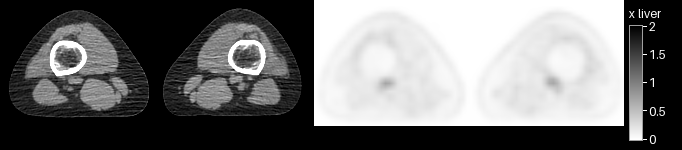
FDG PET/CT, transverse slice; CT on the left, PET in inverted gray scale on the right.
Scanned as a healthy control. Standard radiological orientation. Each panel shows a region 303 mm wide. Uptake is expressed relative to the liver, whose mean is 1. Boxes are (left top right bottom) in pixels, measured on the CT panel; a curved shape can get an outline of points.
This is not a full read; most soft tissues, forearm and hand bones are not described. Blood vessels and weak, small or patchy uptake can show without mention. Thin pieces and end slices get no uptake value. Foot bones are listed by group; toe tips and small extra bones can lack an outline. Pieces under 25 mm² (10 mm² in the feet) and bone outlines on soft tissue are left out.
Thigh level.
| Structure | Location | Uptake |
|---|---|---|
| left femur | (228 39 265 74) | mean uptake 0.1 times the liver's |
| right femur | (49 40 86 75) | mean uptake 0.1 times the liver's |